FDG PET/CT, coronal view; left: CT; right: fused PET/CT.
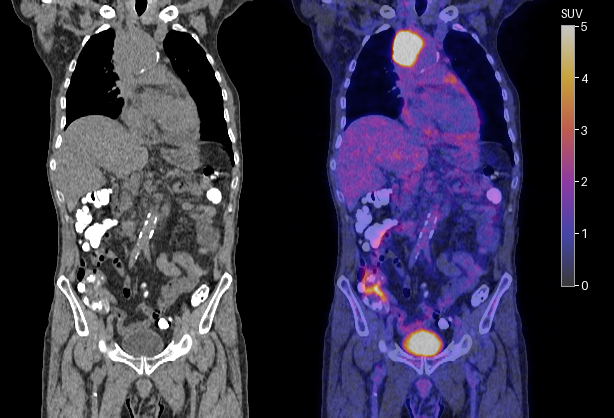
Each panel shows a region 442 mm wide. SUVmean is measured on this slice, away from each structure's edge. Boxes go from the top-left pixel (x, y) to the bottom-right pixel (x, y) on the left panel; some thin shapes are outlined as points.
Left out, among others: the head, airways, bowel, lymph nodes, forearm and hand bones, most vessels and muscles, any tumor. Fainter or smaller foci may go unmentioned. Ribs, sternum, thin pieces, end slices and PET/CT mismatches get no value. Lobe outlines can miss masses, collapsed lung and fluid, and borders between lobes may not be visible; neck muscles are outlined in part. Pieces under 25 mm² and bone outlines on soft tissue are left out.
The plane lies in the middle of the trunk.
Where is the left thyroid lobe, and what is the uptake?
At (140, 0) to (155, 23); SUVmean 0.8.
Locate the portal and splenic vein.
At (99, 163) to (121, 175) and (165, 172) to (170, 177).
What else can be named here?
Myocardium: outline (175, 97) (190, 99) (196, 107) (199, 123) (190, 136) (179, 135) (185, 135) (191, 128) (193, 114) (187, 104) (172, 102) and (158, 120) to (175, 134); SUVmean 1.4
Right lower lobe: (65, 96) to (118, 128); SUVmean 0.4
Right gluteus medius: (52, 306) to (61, 335); SUVmean 0.7
Left atrium: (138, 92) to (171, 119); SUVmean 1.4
Left clavicle: (159, 6) to (177, 21); SUVmean 0.8
Right common iliac artery: (127, 244) to (141, 267); SUVmean 1.2
Left common iliac artery: (143, 244) to (151, 265)
Left iliac artery: (174, 315) to (179, 323)
Left upper lobe: (163, 30) to (221, 119); SUVmean 0.4
Right upper lobe: (68, 28) to (117, 89); SUVmean 0.4
Left external iliac or femoral vein: (174, 321) to (180, 340)
Left gluteus minimus: (214, 298) to (226, 338); SUVmean 0.6
Right ribs: (95, 24) to (108, 33) and (82, 36) to (88, 46) and (69, 60) to (75, 70) and (65, 79) to (68, 87) and (61, 97) to (65, 108) and (61, 116) to (65, 128) and (55, 135) to (60, 147) and (50, 159) to (53, 168) and (56, 189) to (63, 200)
Right atrium: (124, 105) to (146, 128); SUVmean 1.5
Right external iliac or femoral vein: (106, 322) to (112, 338)
Left ilium: outline (224, 272) (231, 276) (231, 280) (218, 298) (206, 333) (200, 333) (199, 324) (203, 313) (217, 290); SUVmean 1.1
Pulmonary artery: (136, 66) to (171, 83); SUVmean 1.6
Left iliopsoas: outline (214, 291) (197, 322) (194, 333) (181, 331) (180, 319) (183, 307) (188, 311) (192, 311) (203, 302) (206, 302) and (194, 339) to (211, 370); SUVmean 0.8
Liver: (56, 116) to (152, 211); SUVmean 1.6
Inferior vena cava: (130, 126) to (141, 140)
Right thyroid lobe: (126, 0) to (137, 21); SUVmean 0.9
Pancreas: (118, 191) to (131, 211) and (168, 169) to (187, 175); SUVmean 1.3
Stomach: (162, 144) to (199, 170); SUVmean 1.4
Urinary bladder: (122, 328) to (162, 355); peak above SUV 5, the top of the scale
Right iliac artery: (107, 315) to (112, 321)
Left acetabulum and pubic bone: outline (184, 334) (190, 336) (192, 341) (187, 353) (183, 353) (175, 359) (163, 361) (150, 374) (146, 374) (144, 358) (155, 356) (164, 351) (171, 341) (178, 343); SUVmean 1.2
Aorta: (138, 204) to (157, 245) and (137, 47) to (156, 68); SUVmean 1.3
Left ventricle: (160, 103) to (192, 134); SUVmean 1.2
Right humerus: (41, 0) to (50, 3)
Left gluteus medius: (223, 296) to (234, 333); SUVmean 0.7
Right ilium: outline (60, 276) (64, 276) (67, 279) (70, 291) (81, 309) (82, 316) (86, 322) (87, 335) (79, 335) (75, 327) (73, 307) (69, 303) (66, 294) (57, 284) (57, 279); SUVmean 1.1
Right iliopsoas: outline (79, 302) (95, 313) (104, 326) (104, 336) (97, 338) (94, 343) (94, 361) (89, 370) (80, 370) (75, 363) (76, 356) (87, 354) (92, 350) (89, 326) (83, 316); SUVmean 0.8
Right pubic bone: outline (99, 339) (102, 339) (108, 349) (114, 349) (115, 343) (126, 354) (133, 358) (141, 358) (141, 374) (138, 374) (134, 368) (122, 361) (113, 361) (105, 351) (99, 350); SUVmean 1.3
Right gluteus minimus: (61, 294) to (72, 335); SUVmean 0.6
Left lower lobe: (200, 111) to (232, 160); SUVmean 0.3
Right clavicle: (100, 6) to (114, 18); SUVmean 0.5
Right middle lobe: (66, 84) to (123, 113); SUVmean 0.4
Left ribs: (172, 24) to (185, 31) and (193, 34) to (198, 42) and (207, 54) to (212, 63) and (215, 71) to (220, 81) and (221, 90) to (226, 100) and (223, 109) to (228, 121) and (228, 129) to (234, 141) and (233, 152) to (237, 162) and (232, 176) to (237, 186)
Increased uptake in the chest, right of the midline, next to the right upper lobe and the aorta covers (111, 30) to (143, 66) (peak above SUV 5, the top of the scale).
There is also increased uptake at (92, 287) to (101, 295) (peak above SUV 5, the top of the scale), outside the named organs.